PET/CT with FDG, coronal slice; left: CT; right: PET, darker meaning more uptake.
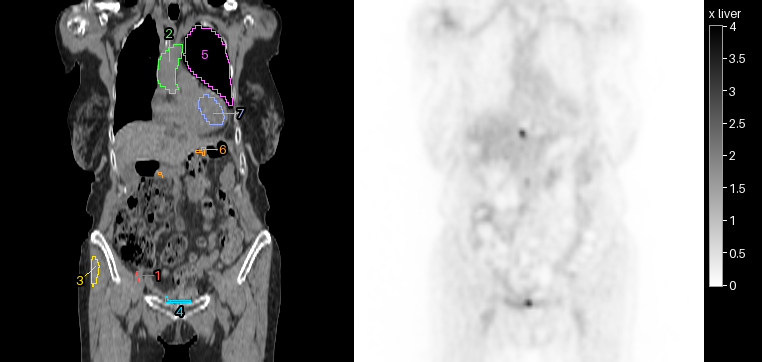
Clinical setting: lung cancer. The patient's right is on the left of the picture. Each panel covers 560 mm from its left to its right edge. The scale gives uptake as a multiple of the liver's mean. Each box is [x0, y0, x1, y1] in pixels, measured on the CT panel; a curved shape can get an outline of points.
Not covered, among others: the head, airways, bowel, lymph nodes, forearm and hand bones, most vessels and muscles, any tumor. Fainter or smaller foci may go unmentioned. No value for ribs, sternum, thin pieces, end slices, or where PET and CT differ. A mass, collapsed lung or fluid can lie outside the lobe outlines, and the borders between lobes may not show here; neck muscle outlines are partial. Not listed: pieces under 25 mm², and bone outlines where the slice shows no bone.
The plane lies in the front part of the trunk.
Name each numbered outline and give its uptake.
1: right external iliac artery
2: aorta, about 0.8 x liver
3: right gluteus medius
4: bladder
5: upper lobe of the left lung, about 0.2 x liver
6: stomach with its contents
7: left ventricle, about 0.6 x liver
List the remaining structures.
Liver: [116, 122, 214, 168]; here 1.0 times the whole liver's mean
Lower lobe of the right lung: [120, 106, 151, 124]; about 0.6 x liver
Middle lobe of the right lung: [113, 81, 155, 130]; about 0.2 x liver
Upper lobe of the right lung: [116, 16, 158, 86]; about 0.2 x liver
Pancreas: [163, 165, 184, 177]
Heart muscle: outline 197,90 214,90 216,96 220,97 227,112 227,121 222,127 207,127 206,124 202,124 196,118 191,100
Right atrium: [150, 84, 168, 118]; about 0.7 x liver
Right ventricle: [166, 84, 209, 130]; about 0.7 x liver
Left external iliac artery: [215, 271, 220, 277]
Left external iliac or femoral vein: [214, 278, 219, 289]
Right external iliac or femoral vein: [138, 278, 143, 292]
Pulmonary artery: [177, 69, 196, 83]; about 0.8 x liver
Left gluteus medius: [256, 253, 268, 286]; about 0.3 x liver
Left gluteus minimus: [250, 253, 262, 286]
Right gluteus minimus: [97, 247, 107, 283]
Left iliopsoas muscle: [220, 253, 246, 314]; about 0.4 x liver
Right iliopsoas muscle: [112, 256, 137, 314]; about 0.5 x liver
Left iliac bone: outline 261,231 267,231 270,237 269,242 265,242 264,246 260,247 244,280 238,283 240,271; about 0.3 x liver
Left pubis: [180, 293, 209, 317]; about 0.5 x liver
Right iliac bone: outline 94,231 99,231 107,243 119,278 118,283 112,280 105,253 97,242 92,242 91,237; about 0.4 x liver
Right pubis: [146, 296, 178, 317]; about 0.9 x liver
Left clavicle: [226, 3, 236, 8]
Right clavicle: [88, 3, 118, 11]
Right humerus: [68, 16, 85, 30]
Left scapula: [245, 16, 252, 24]
Right scapula: [74, 6, 86, 15] and [100, 12, 107, 24]
Right ribs: [135, 22, 142, 27] and [115, 62, 116, 71] and [113, 87, 115, 99] and [111, 109, 112, 118] and [109, 128, 113, 143] and [111, 150, 115, 171]
Left ribs: [202, 22, 211, 27] and [224, 41, 226, 49] and [231, 69, 232, 77] and [233, 90, 235, 99] and [234, 112, 238, 121] and [235, 128, 240, 143] and [240, 153, 245, 171]
On PET there is increased uptake at [171, 300, 177, 305], in or next to the bladder (up to 3.0 x liver).
There is also increased uptake at [165, 131, 170, 136] (up to 2.8 x liver).